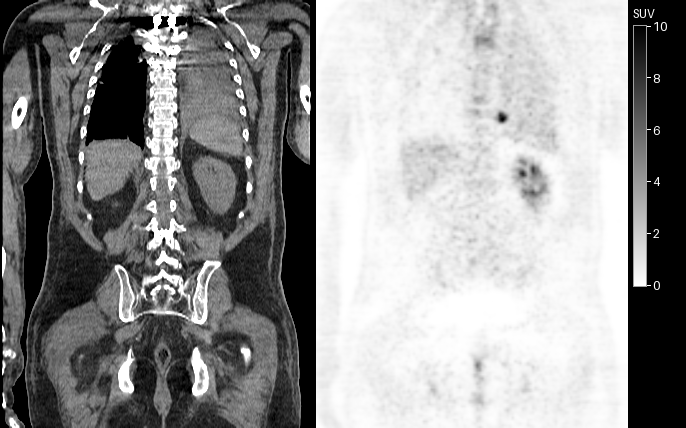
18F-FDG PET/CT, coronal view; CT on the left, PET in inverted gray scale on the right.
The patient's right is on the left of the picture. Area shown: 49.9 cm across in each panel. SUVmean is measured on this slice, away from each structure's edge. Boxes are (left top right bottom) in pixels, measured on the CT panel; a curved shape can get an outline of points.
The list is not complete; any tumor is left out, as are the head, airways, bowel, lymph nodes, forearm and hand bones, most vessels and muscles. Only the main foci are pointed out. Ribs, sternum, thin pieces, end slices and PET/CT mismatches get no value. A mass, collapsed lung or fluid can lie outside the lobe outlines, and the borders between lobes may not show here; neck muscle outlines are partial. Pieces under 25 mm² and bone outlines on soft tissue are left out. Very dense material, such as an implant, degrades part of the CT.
The plane lies in the back part of the trunk.
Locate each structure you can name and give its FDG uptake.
[{"structure": "left kidney", "location": "(192 158 235 213)", "uptake": "SUVmean 3.4"}, {"structure": "liver", "location": "(84 141 140 200)", "uptake": "SUVmean 1.8"}, {"structure": "right lower lobe", "location": "(86 62 145 144)", "uptake": "SUVmean 0.4"}, {"structure": "right upper lobe", "location": "(106 36 143 67)", "uptake": "SUVmean 0.6"}, {"structure": "spleen", "location": "(188 113 242 155)", "uptake": "SUVmean 1.7"}, {"structure": "left deep back muscles", "location": "(171 0 184 3)"}, {"structure": "right deep back muscles", "location": "(130 248 153 275) and (136 0 161 18)", "uptake": "SUVmean 1.0 outside the focus"}, {"structure": "left gluteus maximus", "location": "(220 308 274 427)", "uptake": "SUVmean 0.5"}, {"structure": "right gluteus maximus", "location": "(49 300 103 427)", "uptake": "SUVmean 0.6"}, {"structure": "left gluteus medius", "location": "(208 270 231 326)", "uptake": "SUVmean 0.3"}, {"structure": "right gluteus medius", "location": "(96 270 119 314)", "uptake": "SUVmean 0.4"}, {"structure": "left psoas", "location": "(180 188 192 221)"}, {"structure": "right psoas", "location": "(140 180 146 200)"}, {"structure": "left ilium", "location": "(193 261 220 324)", "uptake": "SUVmean 0.5"}, {"structure": "left hip bone", "location": "(191 347 207 395)", "uptake": "SUVmean 0.5"}, {"structure": "right ilium", "location": "(114 265 134 322)", "uptake": "SUVmean 0.5"}, {"structure": "right ischium", "location": "(118 349 132 393)", "uptake": "SUVmean 0.5"}, {"structure": "sacrum", "location": "(131 280 193 320) and (164 285 174 294)", "uptake": "SUVmean 0.0"}, {"structure": "left femur", "location": "(241 347 249 361)"}, {"structure": "left humerus", "location": "(300 84 310 112)", "uptake": "SUVmean 0.4"}, {"structure": "right humerus", "location": "(12 96 26 129)", "uptake": "SUVmean 0.6"}, {"structure": "left scapula", "location": "outline 229,4 231,4 231,5 230,5 228,8 226,8 224,11 224,14 225,15 226,18 227,19 228,19 228,20 229,21 230,21 230,22 231,23 235,23 236,24 237,24 237,25 238,26 240,26 240,27 246,38 246,40 247,41 248,41 249,44 250,45 254,45 254,46 255,47 257,47 257,48 258,49 258,53 257,54 257,57 253,57 252,54 250,52 250,49 249,48 249,47 248,46 247,46 246,39 244,37 244,36 243,35 242,35 241,32 240,31 239,31 238,28 237,27 236,27 236,26 235,25 233,25 233,24 232,23 229,23 228,22 227,22 227,21 226,20 225,20 222,13 221,12 218,12 218,11 217,10 217,8 223,8 224,7 224,6 228,6 229,5 and (235 2 239 5)"}, {"structure": "right scapula", "location": "outline 91,0 96,0 101,6 116,7 111,7 103,18 95,24 93,31 84,39 78,55 72,63 70,57 72,49 80,46 85,34 103,14 100,8 91,7", "uptake": "SUVmean 0.9"}, {"structure": "vertebrae (parts of 13 levels)", "location": "(147 32 156 40) and (171 32 177 40) and (160 36 165 40) and (154 62 172 74) and (152 75 173 89) and (152 92 173 104) and (154 107 173 119) and (152 122 172 136) and (152 139 172 153) and (149 158 159 174) and (165 158 174 172) and (149 176 155 189) and (168 176 176 189) and (146 201 154 211) and (170 201 174 209) and (145 218 185 247) and (175 240 179 249) and (147 242 150 249) and (155 252 177 267) and (145 270 179 284)", "uptake": "SUVmean 1.7"}, {"structure": "right ribs", "location": "(136 30 146 37) and (144 43 148 50) and (101 45 109 55) and (148 58 150 65) and (94 62 101 72) and (149 71 153 82) and (89 77 95 85) and (150 88 152 97) and (87 90 93 98) and (149 101 153 112) and (83 105 89 115) and (148 116 151 127) and (80 128 85 136) and (146 137 150 147) and (79 152 82 164) and (144 160 148 166) and (77 180 81 190) and (87 214 90 219)"}, {"structure": "left ribs", "location": "(197 17 215 27) and (180 32 185 38) and (225 41 232 50) and (230 60 236 68) and (172 73 174 82) and (235 75 240 83) and (236 90 242 98) and (174 105 176 110) and (240 107 245 115) and (173 118 176 127) and (243 130 248 140) and (174 137 176 145) and (246 158 250 168) and (175 161 179 168) and (247 182 251 192) and (239 212 243 217)"}]
On PET there is increased uptake at (202 169 210 177), (206 184 228 196) and (213 165 224 179), in or next to the left kidney (brightest of these: peak SUV 8.3 in this picture).
Focal uptake in the chest, left of the midline, at (177 111 190 123): peak above SUV 10, the top of the scale. A focus of increased uptake lies in the chest, near the midline, next to the spine, at (157 23 181 48); peak SUV 5.1 in this picture. A focus of increased uptake lies in the lower neck, left of the midline, next to the left deep back muscles, at (171 4 181 16); peak SUV 3.8 in this picture. There is a focus of increased uptake in the lower neck or upper chest, near the midline (peak SUV 3.3 in this picture), at (164 21 167 25). Focal uptake in the right deep back muscles, at (149 6 154 8): peak SUV 3.0 in this picture. At the edge of a vertebra, degenerative change or muscle can take up FDG; infection, inflammation or a tumor can look the same.
Further areas of uptake in the abdomen or pelvis: (160 362 162 367); peak SUV 5.0 in this picture.